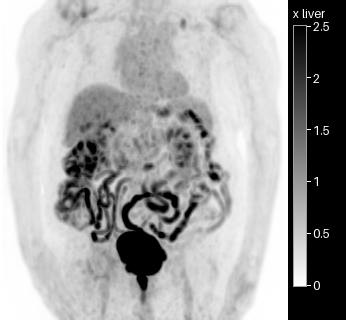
MIP of an FDG PET scan, anterior view, shoulders to thighs, in inverted gray scale.
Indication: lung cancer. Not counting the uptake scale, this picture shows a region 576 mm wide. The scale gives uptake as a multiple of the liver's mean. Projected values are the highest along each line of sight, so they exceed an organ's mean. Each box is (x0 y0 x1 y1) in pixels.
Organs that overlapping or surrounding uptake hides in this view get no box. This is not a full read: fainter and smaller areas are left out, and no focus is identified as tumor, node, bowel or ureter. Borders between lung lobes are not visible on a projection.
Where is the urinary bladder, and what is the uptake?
At (114 217 167 278); peak over 2.5 x liver, where the scale ends.
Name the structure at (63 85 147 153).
Liver, projected value about 1.1 x the liver's mean.
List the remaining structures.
Left kidney: (157 122 198 173); peak uptake 2.3 times the liver's mean
Right kidney: (85 117 117 173); peak over 2.5 x liver, where the scale ends
A focus of increased uptake lies over the spleen, at (200 130 206 138); peak over 2.5 x liver, where the scale ends. Focal uptake at the level of the lower neck or upper chest, 13 cm right of the midline, at (81 12 86 18): peak uptake 1.5 times the liver's mean.
Further increased uptake at (61 187 101 230), (168 202 197 243) and (65 159 84 179) (highest among them: peak over 2.5 x liver, where the scale ends) lies outside the named organs, though on this projection it may overlap them. There is also increased uptake at (121 192 179 223), (135 273 147 290) and (85 139 96 155) on this projection (highest among them: peak over 2.5 x liver, where the scale ends).